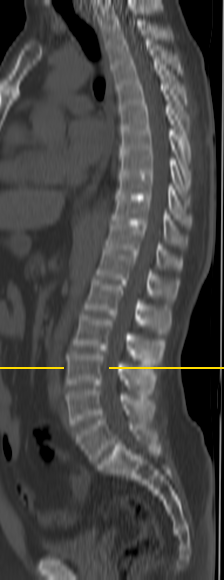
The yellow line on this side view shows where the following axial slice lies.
Level: L3.
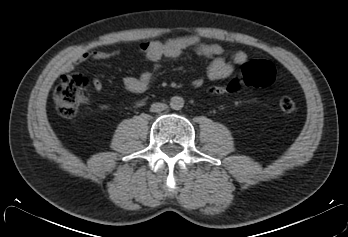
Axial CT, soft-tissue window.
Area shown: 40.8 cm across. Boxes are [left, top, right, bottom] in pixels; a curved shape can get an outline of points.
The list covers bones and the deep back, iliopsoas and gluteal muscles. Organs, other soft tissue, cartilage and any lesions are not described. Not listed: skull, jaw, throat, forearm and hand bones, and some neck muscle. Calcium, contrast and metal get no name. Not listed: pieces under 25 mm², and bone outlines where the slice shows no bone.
[{"structure": "part of L2", "location": "[155, 161, 161, 168] and [179, 162, 183, 166]"}, {"structure": "L3", "location": "outline 169,115 184,118 192,126 195,149 219,161 219,164 207,160 189,163 178,158 173,164 171,185 167,181 169,166 163,158 158,157 152,167 143,157 123,159 147,148 151,140 152,125 160,117"}, {"structure": "left paraspinal muscles", "location": "[178, 165, 230, 209]"}, {"structure": "right paraspinal muscles", "location": "[110, 162, 165, 206]"}, {"structure": "left psoas muscle", "location": "[198, 118, 231, 155]"}, {"structure": "right psoas muscle", "location": "[114, 115, 148, 152]"}]